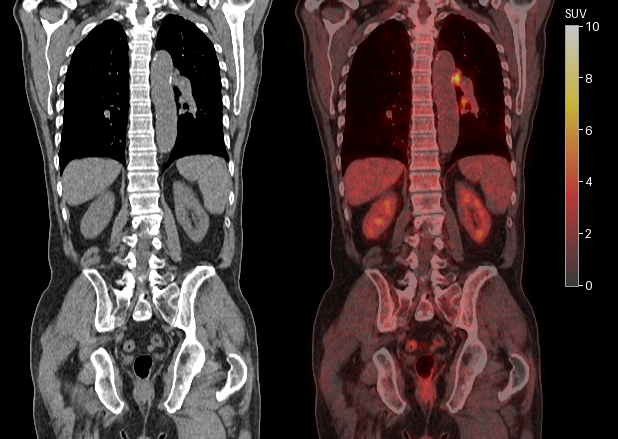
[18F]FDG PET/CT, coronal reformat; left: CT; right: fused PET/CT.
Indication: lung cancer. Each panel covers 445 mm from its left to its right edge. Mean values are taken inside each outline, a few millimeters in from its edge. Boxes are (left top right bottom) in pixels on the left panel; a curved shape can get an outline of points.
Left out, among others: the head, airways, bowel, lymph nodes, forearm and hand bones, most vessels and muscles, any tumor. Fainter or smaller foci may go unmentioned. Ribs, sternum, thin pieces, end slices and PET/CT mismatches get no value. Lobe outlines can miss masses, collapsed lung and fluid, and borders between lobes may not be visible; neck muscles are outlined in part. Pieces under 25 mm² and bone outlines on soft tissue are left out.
The plane lies in the back part of the trunk.
On this slice:
- Left kidney: (173 182 207 241); SUVmean 2.9, above the liver
- Right kidney: (80 191 114 237); SUVmean 3.2, above the liver
- Liver: (62 158 119 205); SUVmean 2.5
- Left lower lobe: (163 92 227 168); SUVmean 0.8, well below the liver
- Right lower lobe: (59 79 128 170); SUVmean 0.7, well below the liver
- Left upper lobe: (156 15 221 98); SUVmean 0.6, well below the liver
- Right upper lobe: (64 21 128 95); SUVmean 0.6, well below the liver
- Spleen: (176 156 228 213); SUVmean 2.0, below the liver
- Aorta: (151 51 176 153); SUVmean 1.7, below the liver
- Pulmonary artery: (183 86 190 98)
- Left gluteus maximus: (224 409 232 423)
- Right gluteus maximus: (38 326 72 438); SUVmean 0.9
- Left gluteus medius: (198 278 242 352); SUVmean 1.0
- Right gluteus medius: (57 274 94 340); SUVmean 1.1
- Left gluteus minimus: (202 336 211 346)
- Left psoas: (163 201 179 260); SUVmean 1.0
- Right psoas: (114 199 126 234)
- Left ilium, acetabulum and ischium: outline 201,265 212,266 214,270 213,275 202,280 198,285 192,300 193,335 203,349 204,359 200,369 190,379 189,387 182,398 179,408 174,412 168,412 163,403 171,391 176,358 186,337 185,330 178,325 174,325 179,312 181,285 188,274 196,266; SUVmean 1.4
- Right hip bone: (90 347 123 414); SUVmean 1.3
- Right ilium: (83 268 111 331); SUVmean 1.8
- Sacrum: (152 283 178 324) and (111 289 131 327) and (132 295 150 320); SUVmean 1.7
- Left clavicle: (198 0 206 5)
- Right clavicle: (57 0 75 8); SUVmean 1.0
- Left femur: (216 353 246 400); SUVmean 0.6
- Left humerus: (227 0 253 10); SUVmean 0.5
- Left scapula: (222 2 243 113) and (209 0 218 8); SUVmean 1.1
- Right scapula: outline 65,8 65,10 66,11 66,16 64,19 64,22 63,22 61,24 61,25 59,25 58,27 56,28 56,29 54,29 53,30 50,37 48,39 48,46 47,47 47,50 46,51 46,53 47,54 47,59 48,60 48,76 49,77 49,80 50,81 50,85 51,86 51,89 50,90 50,95 49,96 49,102 50,103 50,106 51,107 51,113 49,113 48,112 48,96 49,95 49,81 48,80 48,64 46,61 46,56 45,55 45,51 46,50 46,43 47,42 47,36 46,35 46,32 43,27 43,24 41,22 41,21 42,19 46,19 46,20 48,21 49,23 56,23 57,21 59,20 59,19 61,19 62,18 63,16 63,11 and (23 0 41 10); SUVmean 0.9
- Vertebrae (parts of 18 levels): (132 0 136 1) and (146 0 165 10) and (116 2 122 5) and (126 4 135 12) and (126 11 153 29) and (132 32 151 44) and (132 45 150 57) and (130 58 150 72) and (130 73 147 85) and (130 88 148 100) and (130 103 150 115) and (128 118 152 132) and (129 133 155 149) and (128 152 157 168) and (127 173 158 190) and (129 193 159 213) and (132 214 161 234) and (123 235 136 245) and (152 238 159 249) and (115 251 134 267) and (149 255 164 267) and (116 270 133 288) and (149 270 173 284); SUVmean 2.2
- Right ribs: (109 13 121 20) and (82 24 94 33) and (127 30 131 35) and (66 47 73 55) and (59 66 66 76) and (57 84 62 95) and (57 101 63 112) and (55 116 61 128) and (55 133 59 145) and (54 156 58 168) and (57 182 60 194) and (62 208 65 218)
- Left ribs: (168 0 176 8) and (156 11 163 18) and (196 24 206 31) and (152 30 154 37) and (214 45 221 52) and (219 62 225 70) and (222 79 227 89) and (223 96 228 108) and (223 116 227 128) and (224 135 228 149) and (229 161 232 175) and (229 191 233 203) and (226 218 229 226)
On PET there is increased uptake at (182 199 185 202), (193 201 196 207) and (194 231 200 235), in or next to the left kidney (highest among them: peak SUV 5.0 in this picture). Increased uptake in or close to the right kidney lies at (88 229 90 234), (92 218 100 224) and (102 201 107 213); brightest of these: peak SUV 5.1 in this picture.
There is a focus of increased uptake in the chest, left of the midline, next to the aorta (peak SUV 7.9 in this picture), at (171 71 178 85). A focus of increased uptake lies in the chest, left of the midline, next to the aorta, at (177 98 186 110); peak SUV 5.0 in this picture.